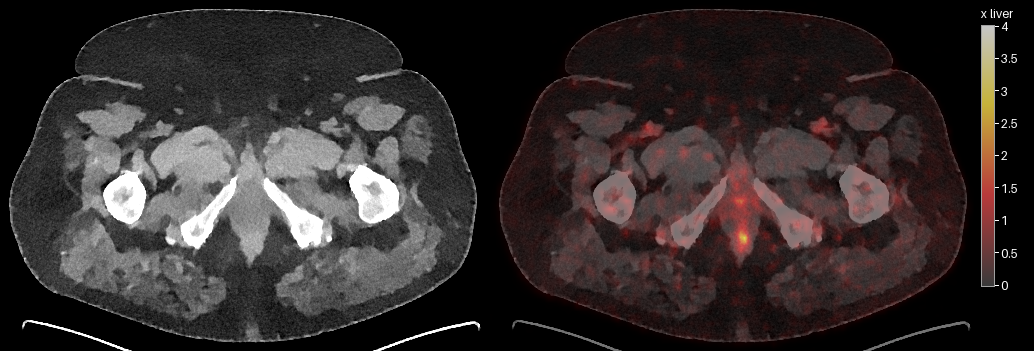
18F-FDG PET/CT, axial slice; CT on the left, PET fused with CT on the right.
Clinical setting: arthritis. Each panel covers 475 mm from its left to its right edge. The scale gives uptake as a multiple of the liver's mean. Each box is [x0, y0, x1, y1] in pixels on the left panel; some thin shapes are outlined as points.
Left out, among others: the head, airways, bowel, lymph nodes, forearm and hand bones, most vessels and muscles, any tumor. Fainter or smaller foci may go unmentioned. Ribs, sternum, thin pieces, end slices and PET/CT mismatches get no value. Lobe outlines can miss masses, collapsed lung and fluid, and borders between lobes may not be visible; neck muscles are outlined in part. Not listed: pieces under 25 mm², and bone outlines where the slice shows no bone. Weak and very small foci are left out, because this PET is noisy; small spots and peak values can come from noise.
Pelvis.
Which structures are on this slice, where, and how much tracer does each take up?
[{"structure": "left gluteus maximus", "location": "[283, 218, 434, 310]", "uptake": "mean uptake 0.2 times the liver's"}, {"structure": "right gluteus maximus", "location": "[66, 225, 220, 314]", "uptake": "mean uptake 0.2 times the liver's"}, {"structure": "left iliopsoas", "location": "[346, 144, 364, 166]", "uptake": "mean uptake 0.1 times the liver's"}, {"structure": "right iliopsoas", "location": "[134, 158, 143, 172]"}, {"structure": "left inferior pubic (ischiopubic) ramus and ischium", "location": "outline 264,180 271,181 299,210 317,216 323,234 331,236 331,240 318,245 310,243 303,248 299,246 289,220 264,189", "uptake": "mean uptake 0.4 times the liver's"}, {"structure": "right inferior pubic (ischiopubic) ramus and ischium", "location": "outline 233,178 231,197 218,210 211,231 203,242 197,248 184,242 181,226 193,216 200,215", "uptake": "mean uptake 0.3 times the liver's"}, {"structure": "left femur", "location": "[350, 164, 398, 223]", "uptake": "mean uptake 0.3 times the liver's"}, {"structure": "right femur", "location": "[103, 172, 146, 225]", "uptake": "mean uptake 0.4 times the liver's"}]
There is increased uptake outside the named organs at [250, 233, 256, 242] (peak uptake 3.0 times the liver's mean).